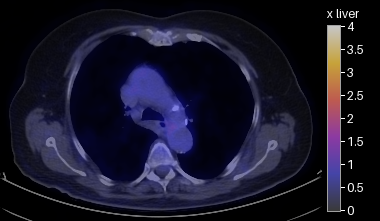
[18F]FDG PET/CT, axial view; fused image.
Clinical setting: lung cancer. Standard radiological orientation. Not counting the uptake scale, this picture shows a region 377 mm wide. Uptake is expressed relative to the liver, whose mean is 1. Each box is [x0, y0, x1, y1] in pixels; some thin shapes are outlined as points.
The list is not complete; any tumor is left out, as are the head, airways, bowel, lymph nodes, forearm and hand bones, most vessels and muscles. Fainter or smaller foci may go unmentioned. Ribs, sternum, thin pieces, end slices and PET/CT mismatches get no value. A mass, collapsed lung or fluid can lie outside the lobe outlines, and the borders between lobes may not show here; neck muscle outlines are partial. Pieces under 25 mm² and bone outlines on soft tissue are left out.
Thoracic level.
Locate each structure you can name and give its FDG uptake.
| Structure | Location | Uptake |
|---|---|---|
| left lower lobe | [178, 140, 233, 178] | mean uptake 0.1 times the liver's |
| right lower lobe | [97, 130, 154, 179] | mean uptake 0.2 times the liver's |
| left upper lobe | [150, 42, 253, 152] | mean uptake 0.1 times the liver's |
| right upper lobe | [71, 37, 151, 162] | mean uptake 0.2 times the liver's |
| aorta | [132, 67, 173, 107] and [167, 114, 192, 152] | mean uptake 0.7 times the liver's |
| left deep back muscles | [168, 180, 191, 192] | - |
| right deep back muscles | [135, 181, 161, 194] | - |
| left scapula | [234, 140, 276, 178] | - |
| right scapula | [46, 137, 85, 175] | - |
| sternum | [149, 30, 171, 45] | - |
| vertebrae (parts of two levels) | [148, 143, 173, 167] and [166, 170, 174, 178] and [148, 172, 158, 180] and [156, 179, 169, 189] and [181, 180, 188, 183] | mean uptake 0.7 times the liver's |
| right ribs | [67, 65, 77, 100] and [74, 139, 85, 159] and [133, 164, 148, 184] and [100, 176, 112, 185] | - |
| left ribs | [208, 39, 221, 49] and [241, 66, 249, 80] and [252, 105, 258, 126] and [223, 155, 239, 175] and [173, 161, 203, 184] | - |